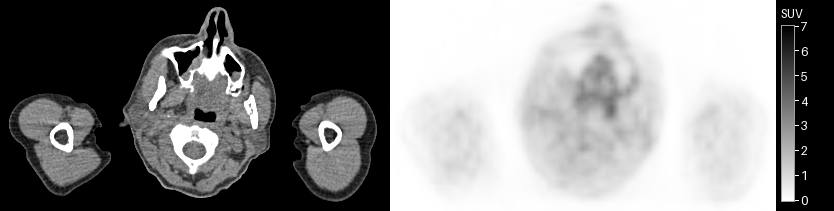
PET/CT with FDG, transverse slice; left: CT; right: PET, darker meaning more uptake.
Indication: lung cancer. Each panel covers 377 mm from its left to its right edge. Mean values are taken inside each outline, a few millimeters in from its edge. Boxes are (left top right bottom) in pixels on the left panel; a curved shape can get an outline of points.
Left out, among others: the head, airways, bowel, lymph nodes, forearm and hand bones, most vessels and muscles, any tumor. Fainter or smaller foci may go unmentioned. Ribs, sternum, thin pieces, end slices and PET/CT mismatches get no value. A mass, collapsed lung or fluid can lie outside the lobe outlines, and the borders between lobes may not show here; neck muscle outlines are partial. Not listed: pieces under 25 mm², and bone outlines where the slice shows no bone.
Level of the upper cervical spine.
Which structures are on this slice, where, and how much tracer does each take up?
Left humerus, (319 120 341 150), SUVmean about 0.8. Right humerus, (50 123 73 151), SUVmean about 1.0. Cervical vertebrae (parts of two levels) (171 125 182 137) and (173 125 216 172): SUVmean about 1.8.
Focal uptake at the level of the upper neck, left of the midline, in front of the spine, at (208 93 226 115): peak SUV 4.1 in this picture. A focus of increased uptake lies at the level of the upper neck, near the midline, in front of the spine, at (188 93 207 100); peak SUV 3.4 in this picture.